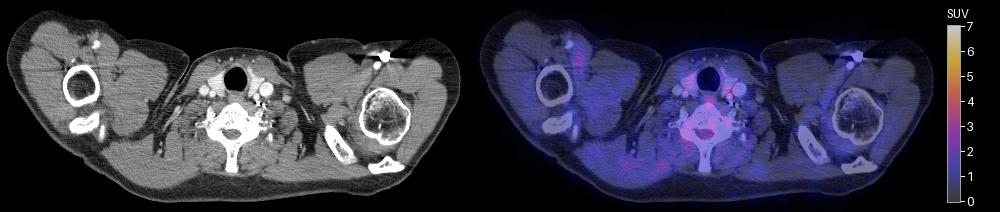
PET/CT with FDG, axial view; CT on the left, PET fused with CT on the right.
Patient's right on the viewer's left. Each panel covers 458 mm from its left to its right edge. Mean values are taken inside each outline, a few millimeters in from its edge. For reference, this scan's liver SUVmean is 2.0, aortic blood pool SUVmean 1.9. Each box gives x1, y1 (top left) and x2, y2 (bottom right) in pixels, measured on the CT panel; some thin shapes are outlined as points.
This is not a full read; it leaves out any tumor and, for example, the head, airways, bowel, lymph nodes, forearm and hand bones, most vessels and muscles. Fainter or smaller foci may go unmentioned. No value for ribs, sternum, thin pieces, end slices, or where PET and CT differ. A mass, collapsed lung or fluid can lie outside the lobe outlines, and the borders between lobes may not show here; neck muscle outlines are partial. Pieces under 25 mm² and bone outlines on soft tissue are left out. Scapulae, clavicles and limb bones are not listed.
Lower neck.
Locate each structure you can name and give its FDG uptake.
[{"structure": "left paraspinal muscles (part)", "location": "x1=240 y1=143 x2=271 y2=171", "uptake": "mean SUV 1.4"}, {"structure": "right paraspinal muscles (part)", "location": "x1=189 y1=140 x2=223 y2=166", "uptake": "mean SUV 1.6"}, {"structure": "vertebrae (parts of two levels)", "location": "outline 234,104 261,124 267,121 271,126 260,129 256,137 240,144 236,153 236,171 228,171 226,147 219,140 212,139 203,126 195,124 208,117 208,110 217,116 and x1=268 y1=133 x2=271 y2=140", "uptake": "mean SUV 1.8"}]
A focus of increased uptake lies in the lower neck, near the midline, next to the spine, at x1=234 y1=99 x2=239 y2=103; SUV up to 3.1 here. Uptake next to a vertebra can come from degenerative change or muscle, though infection, inflammation or a tumor can look alike.